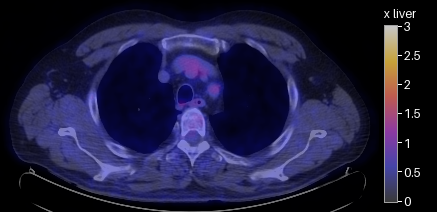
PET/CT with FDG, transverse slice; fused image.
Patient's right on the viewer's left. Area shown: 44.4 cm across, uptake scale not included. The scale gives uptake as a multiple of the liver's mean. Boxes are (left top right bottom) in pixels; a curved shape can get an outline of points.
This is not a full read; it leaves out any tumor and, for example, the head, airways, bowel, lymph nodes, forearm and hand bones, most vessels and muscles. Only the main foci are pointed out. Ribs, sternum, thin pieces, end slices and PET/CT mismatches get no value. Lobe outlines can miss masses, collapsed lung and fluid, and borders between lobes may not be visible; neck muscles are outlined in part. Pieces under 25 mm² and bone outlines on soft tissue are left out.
Chest.
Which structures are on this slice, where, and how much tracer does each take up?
Left upper lobe, (210 45 287 154), mean uptake 0.2 times the liver's. Right upper lobe, (97 43 177 150), mean uptake 0.2 times the liver's. Left deep back muscles (196 154 223 178): mean uptake 0.5 times the liver's. Right deep back muscles, (160 152 187 179), mean uptake 0.5 times the liver's. Left scapula at outline 317,129 323,130 324,136 311,138 306,149 284,166 283,173 286,179 254,175 259,170 284,163 303,150 311,131. Right scapula at outline 67,127 73,128 78,143 97,159 113,165 129,165 130,169 112,171 100,180 95,179 94,176 99,171 97,162 78,146 72,136 59,134 59,129. Sternum: (163 34 218 52). Vertebrae (parts of two levels) (181 109 204 136) and (177 142 208 164) and (166 154 174 159) and (213 154 221 160): mean uptake 0.7 times the liver's. Right ribs: (118 40 135 52) and (89 93 98 123) and (175 124 178 133) and (107 143 130 157). Left ribs: (247 40 266 55) and (288 80 296 108) and (270 130 291 154) and (217 148 247 164).